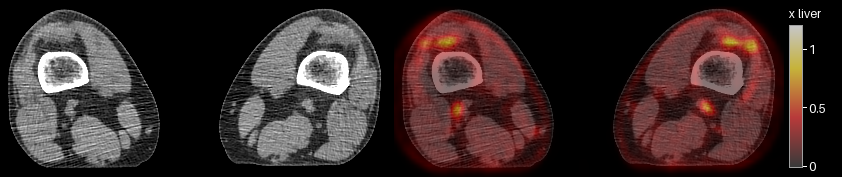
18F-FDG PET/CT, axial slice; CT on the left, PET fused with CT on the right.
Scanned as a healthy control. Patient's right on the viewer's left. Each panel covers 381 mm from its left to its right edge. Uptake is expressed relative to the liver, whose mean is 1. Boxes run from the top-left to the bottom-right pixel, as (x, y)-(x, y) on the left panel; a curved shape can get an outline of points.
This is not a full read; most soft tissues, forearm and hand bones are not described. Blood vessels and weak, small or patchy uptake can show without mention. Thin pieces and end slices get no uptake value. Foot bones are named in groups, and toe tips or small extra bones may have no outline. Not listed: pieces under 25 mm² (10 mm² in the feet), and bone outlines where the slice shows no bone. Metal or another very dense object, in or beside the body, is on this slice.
The slice passes through the thighs.
Left femur, (297, 50)-(348, 94), mean uptake 0.1 times the liver's. Right femur (38, 52)-(88, 92): mean uptake 0.1 times the liver's.